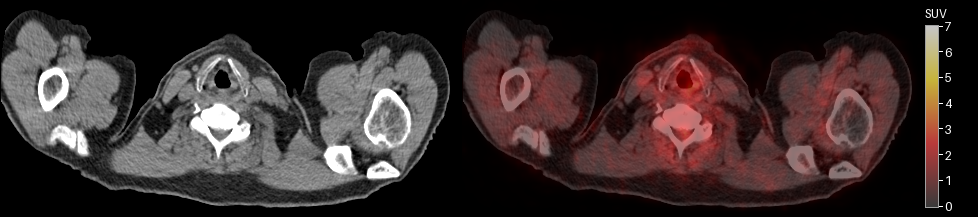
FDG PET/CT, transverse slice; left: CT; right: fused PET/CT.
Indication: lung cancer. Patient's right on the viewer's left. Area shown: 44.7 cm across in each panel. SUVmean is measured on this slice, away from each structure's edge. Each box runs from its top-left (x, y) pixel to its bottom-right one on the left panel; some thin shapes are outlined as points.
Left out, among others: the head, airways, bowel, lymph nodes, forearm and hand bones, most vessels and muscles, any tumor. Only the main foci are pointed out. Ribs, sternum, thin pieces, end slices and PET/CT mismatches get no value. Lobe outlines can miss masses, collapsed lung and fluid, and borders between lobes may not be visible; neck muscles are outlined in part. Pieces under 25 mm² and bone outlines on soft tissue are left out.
Level of the middle cervical spine.
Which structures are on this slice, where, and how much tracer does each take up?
Left paraspinal muscles (part), (226, 142) to (256, 168), mean SUV 1.5. The right paraspinal muscles (part) are at (180, 139) to (207, 164), mean SUV 1.4. Left clavicle, (324, 146) to (352, 172), mean SUV 0.8. Right clavicle at (77, 132) to (87, 153). The left humerus is at (364, 88) to (410, 147), mean SUV 0.5. Right humerus (38, 67) to (67, 111): mean SUV 0.9. Left scapula (368, 161) to (398, 178): mean SUV 0.4. Right scapula: (50, 126) to (76, 147). The cervical vertebrae (parts of two levels) are at (203, 104) to (234, 124) and (194, 105) to (199, 112) and outline (201, 113) (217, 124) (205, 124) (217, 141) (231, 134) (233, 127) (220, 125) (235, 115) (239, 118) (237, 125) (250, 124) (248, 135) (224, 144) (217, 154) (208, 136) (191, 124) (195, 116) (203, 120), mean SUV 1.8.